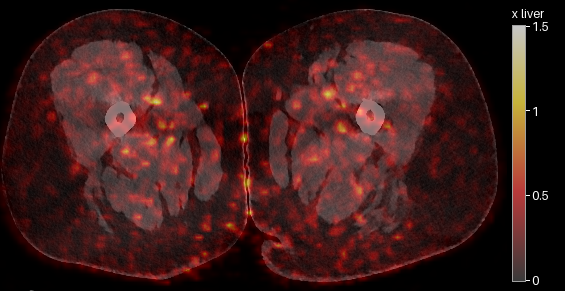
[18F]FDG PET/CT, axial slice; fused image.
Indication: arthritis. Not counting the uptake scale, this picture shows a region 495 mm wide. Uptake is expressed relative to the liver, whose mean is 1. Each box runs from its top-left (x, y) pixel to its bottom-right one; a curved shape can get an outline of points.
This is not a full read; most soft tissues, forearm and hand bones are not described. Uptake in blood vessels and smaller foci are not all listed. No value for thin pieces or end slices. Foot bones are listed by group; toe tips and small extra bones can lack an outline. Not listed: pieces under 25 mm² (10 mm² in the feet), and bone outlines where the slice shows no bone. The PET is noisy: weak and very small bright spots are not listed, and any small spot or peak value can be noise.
Thigh level.
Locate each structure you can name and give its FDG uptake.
Left femur (356, 97) to (384, 135): mean uptake 0.3 times the liver's. Right femur (104, 99) to (135, 136): mean uptake 0.2 times the liver's.